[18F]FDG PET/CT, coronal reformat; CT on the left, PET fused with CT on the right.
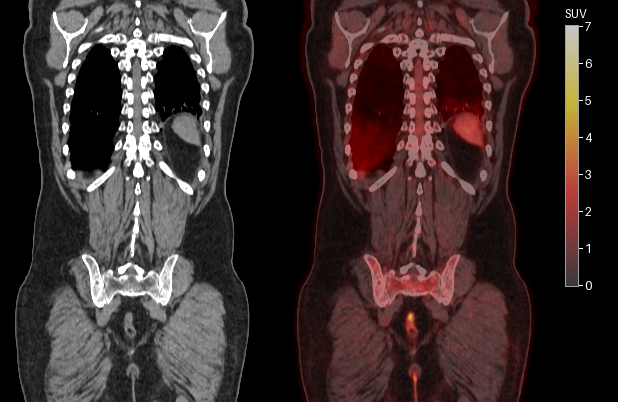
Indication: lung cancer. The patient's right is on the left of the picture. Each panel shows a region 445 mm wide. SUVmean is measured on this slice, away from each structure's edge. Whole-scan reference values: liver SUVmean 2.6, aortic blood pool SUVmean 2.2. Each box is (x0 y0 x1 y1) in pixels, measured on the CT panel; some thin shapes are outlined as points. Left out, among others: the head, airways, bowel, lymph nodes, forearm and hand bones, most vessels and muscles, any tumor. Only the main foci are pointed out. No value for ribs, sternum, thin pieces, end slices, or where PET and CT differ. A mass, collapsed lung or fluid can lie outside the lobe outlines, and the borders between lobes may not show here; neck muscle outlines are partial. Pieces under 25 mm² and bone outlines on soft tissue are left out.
The plane lies in the back part of the trunk.
Outlined structures:
- Lower lobe of the left lung: (154 46 201 120); mean SUV 0.9, well below the liver
- Lower lobe of the right lung: (67 51 121 168); mean SUV 1.1, below the liver
- Upper lobe of the right lung: (85 44 106 59)
- Spleen: (171 114 201 145); mean SUV 2.6, similar to the liver
- Left paraspinal muscles: (137 169 187 261) and (140 7 160 36); mean SUV 0.8
- Right paraspinal muscles: (88 170 133 264) and (113 7 133 38); mean SUV 0.7
- Left gluteus maximus: (155 284 222 401); mean SUV 0.7
- Right gluteus maximus: (46 286 108 401); mean SUV 0.7
- Left gluteus medius: (173 258 193 294); mean SUV 0.8
- Right gluteus medius: (69 256 89 296); mean SUV 0.5
- Left iliac bone: (159 255 176 304); mean SUV 1.4
- Right iliac bone: (82 255 104 306); mean SUV 1.5
- Sacrum: (102 265 159 303) and (118 263 129 273); mean SUV 1.9
- Left scapula: outline 224,12 225,15 212,33 207,46 211,56 211,69 209,73 207,71 209,56 205,39 200,34 195,34 192,31 190,23 195,32 211,32
- Right scapula: outline 54,12 56,22 63,32 78,32 86,23 83,32 77,34 68,42 65,66 63,66 63,63 66,57 66,42 62,33 54,24
- Vertebrae (parts of 17 levels): (135 0 139 8) and (135 18 138 25) and (133 28 140 38) and (116 33 145 50) and (147 33 156 43) and (138 49 151 60) and (120 51 133 59) and (126 60 129 71) and (141 60 146 69) and (141 77 145 89) and (126 79 131 90) and (141 93 147 104) and (127 95 132 104) and (127 109 132 118) and (143 109 148 117) and (143 121 150 132) and (127 123 131 132) and (123 135 136 159) and (138 135 150 159) and (123 158 129 166) and (146 158 153 166) and (133 163 142 176) and (146 176 149 180) and (135 184 139 194) and (134 202 139 215) and (133 218 137 232) and (130 235 134 245) and (130 246 133 255); mean SUV 1.2
- Right ribs: (97 28 101 31) and (101 35 115 43) and (78 44 88 52) and (111 47 119 55) and (71 60 78 67) and (118 60 123 69) and (121 74 125 83) and (68 75 73 83) and (66 90 72 97) and (123 90 126 97) and (121 104 126 113) and (63 105 68 113) and (62 123 67 134) and (119 123 125 131) and (115 140 121 150) and (63 146 67 155) and outline 112,167 113,169 110,175 107,176 103,182 99,183 94,189 87,190 90,184 and (67 170 73 178)
- Left ribs: (159 33 192 46) and (152 47 162 55) and (191 54 199 62) and (148 60 154 69) and (198 68 204 78) and (147 72 151 82) and (202 84 207 92) and (148 90 152 97) and (203 102 208 110) and (149 104 153 113) and (204 121 209 131) and (151 123 157 131) and (153 140 161 150) and (204 146 208 155) and (159 162 171 175) and (199 172 204 180) and (178 181 192 194)
There is increased uptake outside the named organs at (126 314 129 320) (SUV up to 5.5 here).